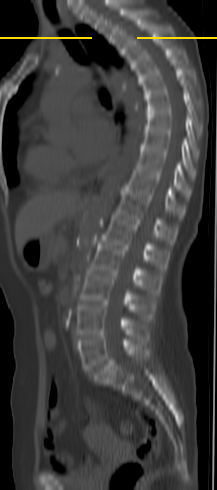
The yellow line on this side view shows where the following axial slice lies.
The line runs through the body of T3.
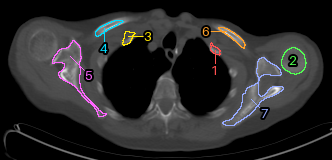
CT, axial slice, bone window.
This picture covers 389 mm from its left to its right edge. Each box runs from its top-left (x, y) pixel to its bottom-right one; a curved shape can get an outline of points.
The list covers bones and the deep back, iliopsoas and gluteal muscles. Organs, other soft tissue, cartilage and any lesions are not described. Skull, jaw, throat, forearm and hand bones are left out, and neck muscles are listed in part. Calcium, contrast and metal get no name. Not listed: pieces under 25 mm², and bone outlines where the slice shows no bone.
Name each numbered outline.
1: left 1st rib
2: left humerus
3: right 1st rib
4: right clavicle
5: right scapula
6: left clavicle
7: left scapula
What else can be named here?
Part of T2: (159, 73) to (172, 81)
T3 vertebra: (154, 83) to (175, 99)
Part of T4: (144, 104) to (188, 119)
Left 2nd rib: (229, 69) to (235, 77)
Left 3rd rib: (229, 90) to (235, 96)
Left 4th rib: (211, 108) to (224, 117) and (177, 100) to (190, 116)
Right 2nd rib: (98, 57) to (106, 67)
Right 3rd rib: (98, 82) to (102, 93)
Right 4th rib: (106, 109) to (119, 118) and (148, 102) to (153, 110)
Right humerus: (29, 30) to (57, 60)
Left deep back muscles: (170, 119) to (187, 131)
Right deep back muscles: (144, 118) to (162, 131)